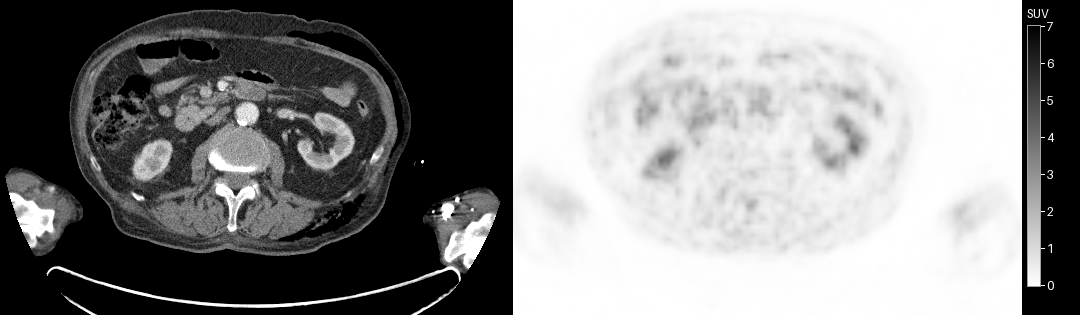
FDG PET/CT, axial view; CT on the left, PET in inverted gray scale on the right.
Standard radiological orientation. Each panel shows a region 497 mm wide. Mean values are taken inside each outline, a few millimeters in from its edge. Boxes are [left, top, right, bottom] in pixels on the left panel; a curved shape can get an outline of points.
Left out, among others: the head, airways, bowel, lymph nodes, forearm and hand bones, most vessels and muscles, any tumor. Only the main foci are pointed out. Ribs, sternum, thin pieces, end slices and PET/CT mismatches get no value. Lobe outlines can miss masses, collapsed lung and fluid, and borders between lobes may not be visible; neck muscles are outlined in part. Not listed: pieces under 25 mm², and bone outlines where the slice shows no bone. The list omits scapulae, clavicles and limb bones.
Abdomen.
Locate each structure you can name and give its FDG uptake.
Outlined structures:
Left kidney: [297, 113, 353, 169]; SUVmean 2.5
Right kidney: [132, 138, 173, 180]; SUVmean 2.5
Pancreas: [200, 95, 223, 111]
Aorta: [235, 103, 257, 123]; SUVmean 1.5
Inferior vena cava: [208, 109, 225, 125]
Left deep back muscles: [243, 196, 310, 237]; SUVmean 0.7
Right deep back muscles: [157, 196, 225, 234]; SUVmean 0.7
Left psoas: [272, 146, 282, 183]
Right psoas: [192, 146, 205, 180]; SUVmean 0.7
Vertebra: outline 212,150 219,153 220,157 232,166 253,166 256,169 231,171 230,169 215,168 209,160 209,153 and outline 218,184 228,187 234,195 244,187 251,187 254,192 237,207 236,228 233,231 228,228 228,200 225,195 218,194; SUVmean 1.2
Right ribs: [91, 158, 99, 169] and [132, 193, 143, 200]
Left rib: [371, 149, 382, 163]